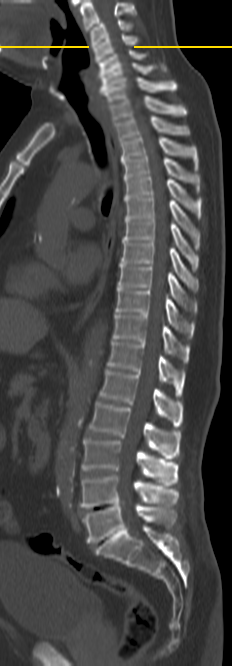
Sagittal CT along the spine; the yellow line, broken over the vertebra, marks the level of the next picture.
The slice is at C4.
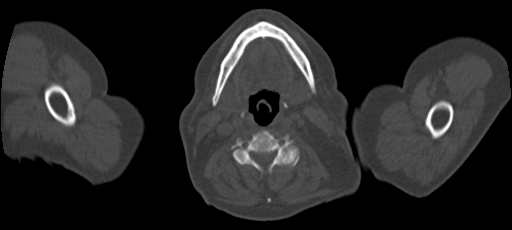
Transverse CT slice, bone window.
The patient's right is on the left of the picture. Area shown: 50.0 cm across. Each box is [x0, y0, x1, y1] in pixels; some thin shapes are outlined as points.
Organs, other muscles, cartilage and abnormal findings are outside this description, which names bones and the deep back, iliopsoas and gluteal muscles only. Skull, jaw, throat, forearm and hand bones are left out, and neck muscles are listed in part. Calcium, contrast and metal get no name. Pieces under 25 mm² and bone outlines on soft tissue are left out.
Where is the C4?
At [234, 132, 299, 173] and [232, 138, 243, 148].
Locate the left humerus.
At [425, 100, 453, 138].
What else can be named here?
Part of C5: [235, 149, 245, 156]
Right humerus: [45, 83, 75, 127]